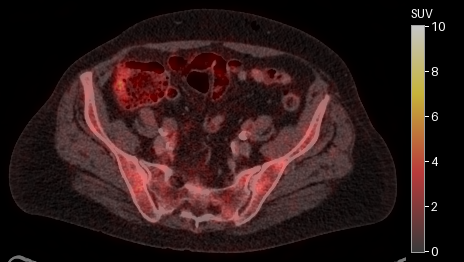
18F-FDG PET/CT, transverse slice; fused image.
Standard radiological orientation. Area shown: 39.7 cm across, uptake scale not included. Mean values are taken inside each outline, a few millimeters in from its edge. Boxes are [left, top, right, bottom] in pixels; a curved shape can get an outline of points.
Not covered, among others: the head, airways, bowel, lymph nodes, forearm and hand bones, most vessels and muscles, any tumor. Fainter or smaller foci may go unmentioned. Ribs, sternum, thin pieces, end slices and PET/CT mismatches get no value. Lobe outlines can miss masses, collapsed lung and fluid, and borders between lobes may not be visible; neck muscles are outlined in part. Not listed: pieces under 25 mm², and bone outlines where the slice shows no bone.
Pelvis.
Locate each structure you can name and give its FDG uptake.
Outlined structures:
Left iliac artery: [240, 131, 248, 139]
Right iliac artery: [158, 126, 168, 134]
Left iliac vein: [237, 142, 251, 154]
Right iliac vein: [154, 135, 167, 148]
Left deep back muscles: [206, 222, 220, 230]
Right deep back muscles: [166, 214, 191, 228]; SUVmean 0.8
Left gluteus maximus: outline 317,185 328,186 330,191 313,207 268,227 249,230 249,226 275,203; SUVmean 0.6
Right gluteus maximus: [71, 174, 136, 219]; SUVmean 0.6
Left gluteus medius: outline 341,117 351,128 347,170 274,196 272,194 284,175 324,152 334,142; SUVmean 0.7
Right gluteus medius: [55, 111, 123, 187]; SUVmean 0.7
Left gluteus minimus: outline 329,106 334,106 339,112 330,141 313,156 292,164 317,141 323,114; SUVmean 0.9
Right gluteus minimus: outline 77,89 82,97 82,111 86,124 96,139 84,133 75,118 74,92
Left iliopsoas: outline 315,97 320,97 319,105 302,138 285,153 274,158 266,156 264,143 251,138 249,125 265,115 273,123 271,136 274,137 284,126 293,123 306,103; SUVmean 1.1
Right iliopsoas: [97, 99, 156, 151]; SUVmean 0.9
Left ilium: outline 326,95 328,101 316,141 283,168 259,210 248,221 237,224 235,220 251,201 248,189 254,169 285,154 303,138; SUVmean 2.5
Right ilium: outline 87,71 91,72 97,118 103,130 115,145 142,162 148,194 160,214 157,221 149,221 141,215 114,152 98,138 84,118 84,89 80,75; SUVmean 2.5
Sacrum: [143, 162, 254, 227]; SUVmean 2.0